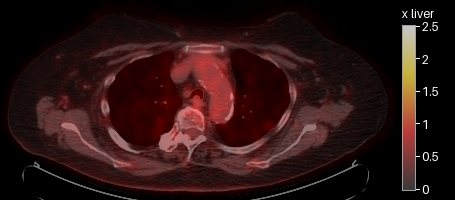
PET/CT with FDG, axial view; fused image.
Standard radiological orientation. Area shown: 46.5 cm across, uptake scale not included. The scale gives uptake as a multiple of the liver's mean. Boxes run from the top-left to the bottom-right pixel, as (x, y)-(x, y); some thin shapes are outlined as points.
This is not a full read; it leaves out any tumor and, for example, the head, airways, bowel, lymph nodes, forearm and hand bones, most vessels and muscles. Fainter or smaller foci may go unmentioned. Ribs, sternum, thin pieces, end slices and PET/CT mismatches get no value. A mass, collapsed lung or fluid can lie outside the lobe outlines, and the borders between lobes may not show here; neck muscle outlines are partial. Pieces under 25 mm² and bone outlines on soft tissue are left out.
The slice passes through the chest.
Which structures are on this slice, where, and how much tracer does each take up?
The left lower lobe is at (227, 140)-(245, 145). Left upper lobe (217, 50)-(289, 143): mean uptake 0.3 times the liver's. The right upper lobe is at (108, 53)-(180, 145), mean uptake 0.3 times the liver's. Aorta (194, 58)-(231, 122): mean uptake 0.8 times the liver's. Left deep back muscles (195, 144)-(219, 159): mean uptake 0.3 times the liver's. Right deep back muscles (162, 146)-(186, 162): mean uptake 0.3 times the liver's. Left scapula: outline (308, 124) (314, 125) (315, 128) (305, 131) (294, 145) (279, 156) (274, 157) (268, 166) (261, 167) (249, 162) (263, 161) (280, 153) (299, 137) (304, 127). Right scapula at outline (66, 122) (74, 124) (86, 142) (112, 158) (128, 164) (115, 166) (109, 157) (86, 144) (74, 130) (64, 127) (62, 124). The sternum is at (185, 44)-(223, 54). Vertebrae (parts of two levels) (179, 107)-(204, 130) and (164, 133)-(186, 151) and (179, 136)-(205, 160): mean uptake 0.7 times the liver's. Right ribs: (130, 54)-(148, 62) and (105, 76)-(114, 86) and (102, 101)-(108, 115) and (159, 124)-(177, 148) and (109, 129)-(137, 152). Left ribs: (264, 54)-(277, 66) and (289, 80)-(296, 101) and (277, 106)-(291, 131) and outline (268, 134) (271, 135) (257, 147) (244, 153) (215, 149) (215, 145) (210, 139) (226, 147) (240, 148).